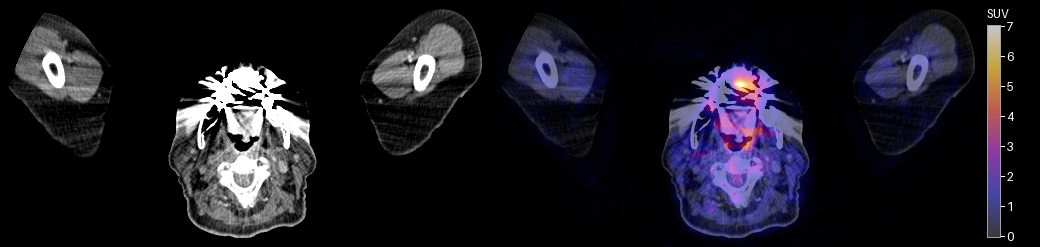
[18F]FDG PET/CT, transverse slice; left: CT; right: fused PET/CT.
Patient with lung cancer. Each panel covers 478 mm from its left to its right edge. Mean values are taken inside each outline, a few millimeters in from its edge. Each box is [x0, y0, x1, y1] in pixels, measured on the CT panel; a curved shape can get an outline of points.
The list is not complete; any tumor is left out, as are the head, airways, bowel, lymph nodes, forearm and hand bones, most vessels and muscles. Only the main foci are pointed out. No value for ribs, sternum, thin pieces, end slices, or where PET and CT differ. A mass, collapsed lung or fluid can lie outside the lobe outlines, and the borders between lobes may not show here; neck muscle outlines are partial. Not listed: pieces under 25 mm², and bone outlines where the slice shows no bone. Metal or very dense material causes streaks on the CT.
Level of the upper cervical spine.
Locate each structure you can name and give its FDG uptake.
Anatomy and uptake:
- Left humerus: [413, 55, 434, 91]; SUVmean about 0.8
- Right humerus: [43, 52, 64, 89]; SUVmean about 0.8
- Cervical vertebra: [219, 155, 269, 207]; SUVmean about 1.8
Focal uptake at the level of the upper neck, over 4 cm in front of the spine, near the midline, at [240, 76, 264, 99]: peak over SUV 7, where the scale ends. There is a focus of increased uptake at the level of the upper neck, left of the midline, in front of the spine (peak SUV 4.9 in this picture), at [247, 128, 268, 149]. A focus of increased uptake lies at the level of the upper neck, near the midline, in front of the spine, at [232, 141, 237, 148]; peak SUV 4.6 in this picture.